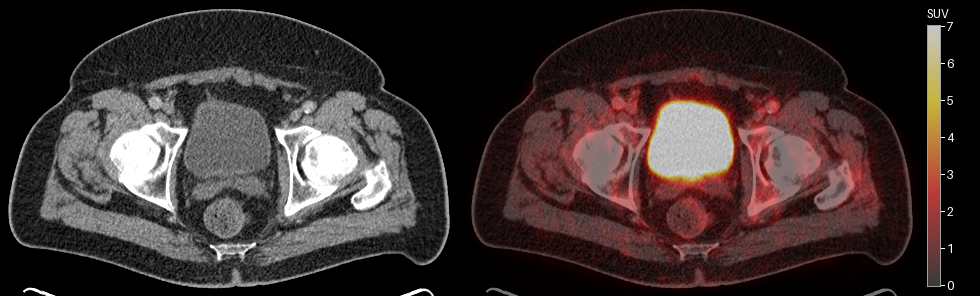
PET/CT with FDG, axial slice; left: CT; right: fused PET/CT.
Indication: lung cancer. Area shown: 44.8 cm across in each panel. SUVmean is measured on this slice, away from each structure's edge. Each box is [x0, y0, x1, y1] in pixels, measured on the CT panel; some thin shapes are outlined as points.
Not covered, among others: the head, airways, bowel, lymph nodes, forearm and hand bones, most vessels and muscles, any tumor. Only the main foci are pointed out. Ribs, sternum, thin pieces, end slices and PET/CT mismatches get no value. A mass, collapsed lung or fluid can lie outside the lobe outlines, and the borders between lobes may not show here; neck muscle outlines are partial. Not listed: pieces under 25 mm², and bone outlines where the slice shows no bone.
Pelvis.
Urinary bladder, [184, 101, 270, 177], peak over SUV 7, where the scale ends. Left external iliac or femoral artery: [303, 101, 316, 113]. The right external iliac or femoral artery is at [149, 97, 161, 108]. The left external iliac or femoral vein is at [289, 109, 301, 120]. Right external iliac or femoral vein at [162, 103, 174, 114]. Left gluteus maximus, outline 399,198 407,200 411,219 394,230 340,240 274,262 258,257 269,241 289,229 329,218 364,214, SUVmean about 0.7. Right gluteus maximus, outline 54,195 108,214 139,218 168,227 193,241 201,249 202,259 188,262 124,237 63,222 49,213 49,201, SUVmean about 0.7. Right gluteus medius [55, 140, 94, 196]: SUVmean about 0.9. The right gluteus minimus is at outline 88,154 90,154 91,163 97,173 110,180 113,183 113,188 94,182 86,174 85,160. The left iliopsoas is at [308, 98, 354, 129], SUVmean about 0.9. Right iliopsoas [108, 94, 151, 122]: SUVmean about 0.9. Left hip bone around the acetabulum, [275, 126, 334, 216], SUVmean about 1.6. Right hip bone around the acetabulum, [121, 123, 187, 211], SUVmean about 1.1. Coccyx or lowest sacrum: [214, 244, 251, 257]. The left femur is at [302, 134, 356, 187] and [352, 162, 390, 208], SUVmean about 0.6. The right femur is at [110, 132, 158, 175], SUVmean about 0.6.